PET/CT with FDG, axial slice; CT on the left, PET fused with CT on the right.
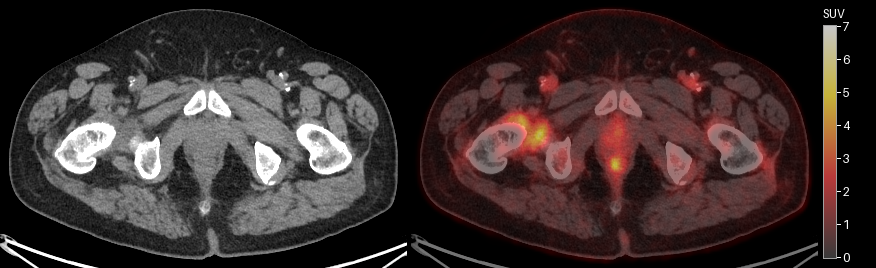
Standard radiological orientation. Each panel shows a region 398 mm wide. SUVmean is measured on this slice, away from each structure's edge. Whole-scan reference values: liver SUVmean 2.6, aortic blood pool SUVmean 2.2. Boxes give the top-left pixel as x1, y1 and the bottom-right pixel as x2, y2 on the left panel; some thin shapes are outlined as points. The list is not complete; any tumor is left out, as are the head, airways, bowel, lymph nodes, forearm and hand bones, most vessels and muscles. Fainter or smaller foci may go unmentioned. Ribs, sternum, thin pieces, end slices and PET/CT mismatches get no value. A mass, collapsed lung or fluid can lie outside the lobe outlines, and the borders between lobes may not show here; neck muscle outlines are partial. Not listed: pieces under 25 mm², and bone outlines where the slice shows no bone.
The slice passes through the pelvis.
Right femoral artery: x1=129 y1=77 x2=134 y2=83. The left gluteus maximus is at x1=232 y1=173 x2=362 y2=234, mean SUV 0.6. Right gluteus maximus x1=53 y1=175 x2=185 y2=237: mean SUV 0.7. The left iliopsoas muscle is at x1=301 y1=88 x2=320 y2=116, mean SUV 0.7. The right iliopsoas muscle is at x1=91 y1=84 x2=115 y2=114, mean SUV 0.6. The left ischium is at x1=254 y1=142 x2=280 y2=184, mean SUV 1.1. Left body of the pubic bone x1=208 y1=89 x2=230 y2=117: mean SUV 1.2. The right ischium is at x1=132 y1=138 x2=159 y2=178, mean SUV 1.3. The right body of the pubic bone is at x1=184 y1=90 x2=204 y2=115, mean SUV 1.1. The coccyx or lowest sacrum is at x1=200 y1=202 x2=208 y2=213. The left femur is at x1=296 y1=123 x2=351 y2=173, mean SUV 0.5. The right femur is at x1=55 y1=122 x2=115 y2=173, mean SUV 0.7.
There is increased uptake outside the named organs at x1=201 y1=160 x2=207 y2=168 (SUV up to 5.2 here). Uptake is also increased at x1=120 y1=128 x2=133 y2=142 and x1=108 y1=118 x2=114 y2=125 (brightest of these: SUV up to 5.4 here).